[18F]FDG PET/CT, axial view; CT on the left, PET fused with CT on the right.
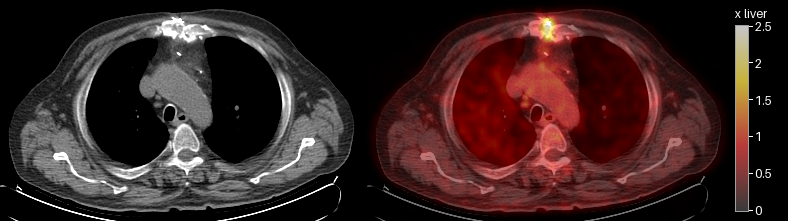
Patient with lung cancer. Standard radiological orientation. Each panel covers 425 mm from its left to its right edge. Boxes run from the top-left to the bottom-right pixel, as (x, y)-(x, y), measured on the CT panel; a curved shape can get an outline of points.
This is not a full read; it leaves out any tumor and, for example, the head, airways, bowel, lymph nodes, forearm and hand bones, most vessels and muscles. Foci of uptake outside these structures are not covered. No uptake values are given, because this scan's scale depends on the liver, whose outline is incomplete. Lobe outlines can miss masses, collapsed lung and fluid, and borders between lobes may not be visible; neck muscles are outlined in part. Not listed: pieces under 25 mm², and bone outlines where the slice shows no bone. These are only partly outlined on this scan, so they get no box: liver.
The slice passes through the chest.
[{"structure": "left lower lobe", "location": "(209, 146)-(251, 161)"}, {"structure": "left upper lobe", "location": "(204, 37)-(280, 154)"}, {"structure": "right upper lobe", "location": "(86, 40)-(167, 165)"}, {"structure": "aorta", "location": "(157, 65)-(211, 127)"}, {"structure": "left deep back muscles", "location": "(191, 165)-(218, 184)"}, {"structure": "right deep back muscles", "location": "(154, 167)-(183, 188)"}, {"structure": "left scapula", "location": "outline (304, 138) (312, 138) (314, 141) (311, 145) (304, 146) (301, 149) (297, 160) (278, 171) (262, 175) (257, 182) (251, 180) (265, 172) (276, 170) (293, 161) (298, 155) (301, 142)"}, {"structure": "right scapula", "location": "(53, 152)-(98, 182) and (100, 180)-(126, 192)"}, {"structure": "sternum", "location": "(159, 19)-(195, 42)"}, {"structure": "vertebra", "location": "(162, 125)-(202, 172)"}, {"structure": "right ribs", "location": "outline (103, 54) (105, 55) (92, 77) (85, 99) (82, 124) (87, 140) (79, 123) (77, 92) and (162, 142)-(170, 154) and (116, 164)-(148, 178)"}, {"structure": "left ribs", "location": "(236, 34)-(263, 54) and (280, 78)-(289, 129)"}]